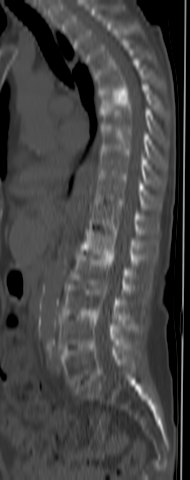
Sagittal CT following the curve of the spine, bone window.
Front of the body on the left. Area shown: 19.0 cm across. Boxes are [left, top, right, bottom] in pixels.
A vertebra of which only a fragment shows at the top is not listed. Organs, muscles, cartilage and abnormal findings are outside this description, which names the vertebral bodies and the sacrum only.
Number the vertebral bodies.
Vertebral levels from the top down:
T1: [40, 0, 56, 11] (cut by the top edge)
T2: [53, 9, 69, 25]
T3: [66, 23, 84, 41]
T4: [79, 35, 100, 55]
T5: [89, 50, 110, 71]
T6: [97, 70, 122, 89]
T7: [102, 85, 127, 109]
T8: [103, 110, 131, 129]
T9: [103, 133, 129, 149]
T10: [100, 154, 128, 174]
T11: [96, 179, 124, 199]
T12: [91, 204, 120, 229]
L1: [83, 230, 114, 259]
L2: [74, 255, 108, 285]
L3: [63, 290, 103, 316]
L4: [59, 319, 94, 346]
L5: [62, 350, 98, 379]
Sacrum and coccyx: [75, 370, 167, 469]